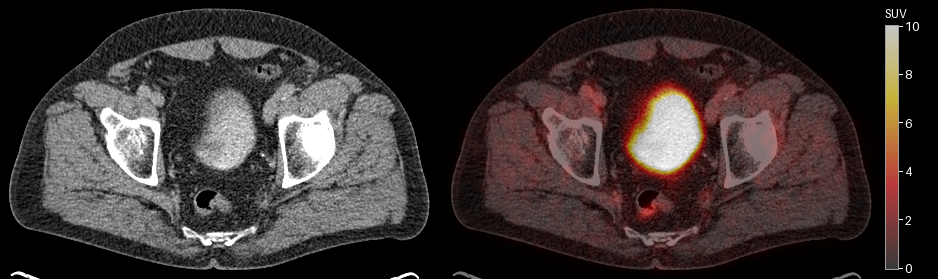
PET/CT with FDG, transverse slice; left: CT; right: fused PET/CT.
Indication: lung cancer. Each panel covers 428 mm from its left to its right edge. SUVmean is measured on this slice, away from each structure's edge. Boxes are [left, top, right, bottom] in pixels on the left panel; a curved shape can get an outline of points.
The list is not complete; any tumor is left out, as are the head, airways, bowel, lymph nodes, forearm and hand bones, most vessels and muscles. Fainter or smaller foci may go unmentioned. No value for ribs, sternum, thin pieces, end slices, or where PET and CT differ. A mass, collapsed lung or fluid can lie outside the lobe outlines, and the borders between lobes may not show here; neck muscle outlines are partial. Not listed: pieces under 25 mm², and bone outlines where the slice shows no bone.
Pelvis.
[{"structure": "urinary bladder", "location": "[213, 91, 252, 148]", "uptake": "peak above SUV 10, the top of the scale"}, {"structure": "left external iliac or femoral artery", "location": "[275, 84, 296, 98]"}, {"structure": "right external iliac or femoral artery", "location": "[137, 85, 150, 97]"}, {"structure": "left external iliac or femoral vein", "location": "[263, 95, 279, 123]", "uptake": "SUVmean 1.5"}, {"structure": "right external iliac or femoral vein", "location": "[149, 91, 163, 106]"}, {"structure": "left gluteus maximus", "location": "[241, 178, 402, 251]", "uptake": "SUVmean 0.6"}, {"structure": "right gluteus maximus", "location": "[44, 179, 187, 251]", "uptake": "SUVmean 0.6"}, {"structure": "left gluteus medius", "location": "[338, 122, 393, 186]", "uptake": "SUVmean 0.9"}, {"structure": "right gluteus medius", "location": "[46, 119, 100, 189]", "uptake": "SUVmean 0.9"}, {"structure": "left gluteus minimus", "location": "outline 357,113 364,113 365,127 356,152 337,174 318,180 337,154", "uptake": "SUVmean 0.9"}, {"structure": "right gluteus minimus", "location": "outline 77,113 85,116 94,137 123,175 101,166 80,143 74,132", "uptake": "SUVmean 0.9"}, {"structure": "left iliopsoas", "location": "[284, 79, 348, 114]", "uptake": "SUVmean 1.0"}, {"structure": "right iliopsoas", "location": "[86, 85, 151, 117]", "uptake": "SUVmean 1.0"}, {"structure": "left ilium and acetabulum", "location": "[278, 110, 334, 187]", "uptake": "SUVmean 0.6"}, {"structure": "right ilium and acetabulum", "location": "[100, 108, 159, 184]", "uptake": "SUVmean 0.8"}, {"structure": "sacrum", "location": "[183, 227, 256, 244]"}]
On PET there is increased uptake at [184, 87, 261, 175], in or next to the urinary bladder (peak above SUV 10, the top of the scale).